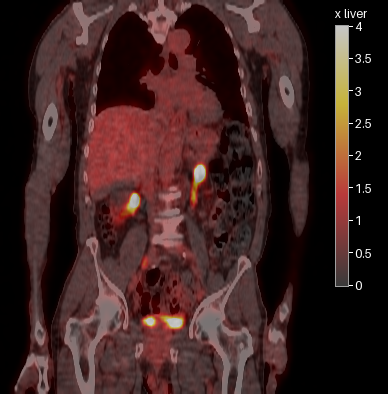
PET/CT with FDG, coronal reformat; fused image.
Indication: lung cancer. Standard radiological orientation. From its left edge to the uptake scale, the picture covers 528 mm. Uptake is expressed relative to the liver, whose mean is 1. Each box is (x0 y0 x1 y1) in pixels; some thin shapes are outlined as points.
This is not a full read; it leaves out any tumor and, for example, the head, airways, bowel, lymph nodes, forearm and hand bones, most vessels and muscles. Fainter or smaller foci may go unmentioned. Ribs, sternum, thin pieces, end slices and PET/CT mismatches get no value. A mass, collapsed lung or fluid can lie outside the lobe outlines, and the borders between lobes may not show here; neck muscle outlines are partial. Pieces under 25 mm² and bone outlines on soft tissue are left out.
The plane lies in the middle of the trunk.
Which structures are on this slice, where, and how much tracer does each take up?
Anatomy and uptake:
Left adrenal gland: (185 150 190 162)
Urinary bladder: (141 316 181 330); peak above 4 times the liver's mean, the top of the scale
Liver: (88 106 163 199); mean uptake on this slice 1.0 times the whole liver's mean
Left lower lobe: (244 119 248 124)
Right lower lobe: (97 91 154 112)
Right middle lobe: (97 75 146 102); mean uptake 0.2 times the liver's
Left upper lobe: (175 6 247 121); mean uptake 0.2 times the liver's
Right upper lobe: (99 13 161 80); mean uptake 0.2 times the liver's
Pancreas: (192 150 214 162); mean uptake 0.7 times the liver's
Stomach: (186 128 218 152); mean uptake 0.7 times the liver's
Myocardium: outline 202,91 212,91 218,100 220,115 214,121 193,121 192,118 189,118 189,109 199,119 205,119 212,112 213,106
Left atrium: (158 78 199 108); mean uptake 0.8 times the liver's
Right atrium: (158 103 165 108)
Left ventricle: (191 94 212 115); mean uptake 0.7 times the liver's
Aorta: (161 125 182 183) and (168 28 190 52); mean uptake 0.8 times the liver's
Right iliac artery: (132 275 135 277)
Left iliac vein: (169 247 181 255)
Left external iliac vein: (197 288 201 299)
Right iliac vein: (144 244 155 265) and (128 278 135 290)
Inferior vena cava: (142 147 157 215) and (151 106 161 118); mean uptake 0.8 times the liver's
Pulmonary artery: (180 56 194 68) and (144 75 155 80); mean uptake 0.7 times the liver's
Left deep back muscles: (165 0 181 8)
Right deep back muscles: (142 0 156 12)
Left gluteus medius: (240 269 257 324); mean uptake 0.3 times the liver's
Right gluteus medius: (62 250 90 321); mean uptake 0.3 times the liver's
Left gluteus minimus: (227 285 239 327); mean uptake 0.3 times the liver's
Right gluteus minimus: (77 266 97 315); mean uptake 0.3 times the liver's
Left iliopsoas: outline 189,222 193,222 196,225 201,235 204,249 207,253 208,268 213,275 223,275 225,278 235,263 237,266 236,274 229,281 229,284 226,287 221,287 220,290 216,290 215,293 210,293 209,296 204,296 202,285 194,271 191,259; mean uptake 0.3 times the liver's
Right iliopsoas: (98 228 146 290); mean uptake 0.3 times the liver's
Left ilium and acetabulum: outline 240,256 246,256 250,265 237,278 236,284 228,294 223,306 224,318 222,321 216,321 215,318 204,318 193,328 192,337 189,337 189,328 198,306 211,294 217,294 222,288 226,288 227,285 231,284 238,271; mean uptake 0.4 times the liver's
Left inferior pubic (ischiopubic) ramus: (169 347 177 362)
Right ilium and acetabulum: outline 88,238 95,238 97,241 96,259 99,268 112,281 112,284 121,291 124,297 127,306 127,327 123,327 123,319 116,312 113,312 110,305 98,305 96,302 100,291 94,256 90,247 87,246; mean uptake 0.5 times the liver's
Right inferior pubic (ischiopubic) ramus: (135 344 142 359)
Left femur: (195 313 252 393); mean uptake 0.2 times the liver's
Right femur: (65 303 120 393); mean uptake 0.3 times the liver's
Left humerus: (279 75 293 105); mean uptake 0.2 times the liver's
Right humerus: (43 103 56 140); mean uptake 0.2 times the liver's
Left scapula: outline 254,0 264,0 264,2 253,6 252,15 255,21 259,22 259,27 258,30 250,33 244,16 240,15 239,12 232,12 232,9 228,8 228,6 240,6 241,9 244,9 245,6 252,6; mean uptake 0.3 times the liver's
Right scapula: outline 74,3 81,3 84,16 96,16 97,13 102,13 88,25 86,43 77,43 77,38 80,37 82,28 74,12 and (105 6 111 12); mean uptake 0.3 times the liver's
Vertebrae (parts of 7 levels): (158 0 163 5) and (175 3 182 12) and (150 6 173 15) and (149 13 170 37) and (158 41 161 43) and (160 194 179 199) and (160 210 178 215) and (155 216 182 237) and (160 241 175 246); mean uptake 0.7 times the liver's
Right ribs: (129 3 135 12) and (140 13 147 21) and (102 34 107 46) and (97 63 100 74) and (93 84 97 93) and (92 103 94 115) and (89 119 93 133) and (84 147 87 155) and (84 172 86 183) and (85 197 88 202)
Left ribs: (183 3 190 8) and (172 16 176 24) and (225 28 231 37) and (234 50 238 58) and (238 69 242 77) and (241 88 245 99) and (246 103 251 115) and (252 128 256 140) and (258 159 261 177)
On PET there is increased uptake at (143 316 155 324) and (161 316 183 327), in or next to the urinary bladder (brightest of these: peak above 4 times the liver's mean, the top of the scale).
There is increased uptake at (191 163 205 202) and (127 194 139 212) (brightest of these: peak above 4 times the liver's mean, the top of the scale).